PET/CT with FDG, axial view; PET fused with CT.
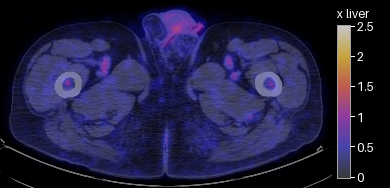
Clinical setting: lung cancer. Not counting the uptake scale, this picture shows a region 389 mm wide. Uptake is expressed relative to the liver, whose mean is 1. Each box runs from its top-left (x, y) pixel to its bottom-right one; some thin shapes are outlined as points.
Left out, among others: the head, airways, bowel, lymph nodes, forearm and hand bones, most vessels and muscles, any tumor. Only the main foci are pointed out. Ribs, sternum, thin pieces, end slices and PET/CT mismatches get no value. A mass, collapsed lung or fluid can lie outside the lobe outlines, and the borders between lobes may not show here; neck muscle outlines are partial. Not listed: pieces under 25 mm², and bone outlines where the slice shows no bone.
Upper thighs.
[{"structure": "left gluteus maximus", "location": "(217, 111) to (287, 159)", "uptake": "mean uptake 0.3 times the liver's"}, {"structure": "right gluteus maximus", "location": "(48, 116) to (111, 156)", "uptake": "mean uptake 0.3 times the liver's"}, {"structure": "left femur", "location": "(255, 71) to (281, 96)", "uptake": "mean uptake 0.4 times the liver's"}, {"structure": "right femur", "location": "(54, 71) to (81, 97)", "uptake": "mean uptake 0.4 times the liver's"}]